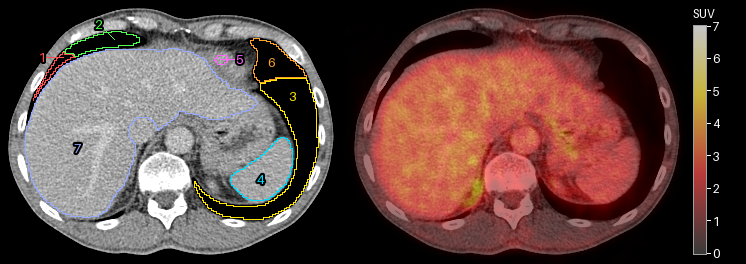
18F-FDG PET/CT, axial view; left: CT; right: fused PET/CT.
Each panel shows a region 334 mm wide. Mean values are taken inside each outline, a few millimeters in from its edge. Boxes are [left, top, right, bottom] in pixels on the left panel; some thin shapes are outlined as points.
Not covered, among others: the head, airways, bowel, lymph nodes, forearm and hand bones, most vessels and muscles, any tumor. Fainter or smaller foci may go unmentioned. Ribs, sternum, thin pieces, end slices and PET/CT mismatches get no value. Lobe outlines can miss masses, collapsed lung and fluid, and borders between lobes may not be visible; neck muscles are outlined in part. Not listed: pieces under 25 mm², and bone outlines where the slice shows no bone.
Lower chest and upper abdomen.
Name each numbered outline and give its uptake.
1: right lower lobe
2: right middle lobe
3: left lower lobe, SUVmean 0.5
4: spleen, SUVmean 2.3
5: right ventricle
6: left upper lobe, SUVmean 0.4
7: liver, SUVmean 3.0
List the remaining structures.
Right adrenal gland: [131, 146, 139, 174]
Left kidney: [205, 177, 218, 191]
Stomach: [196, 105, 275, 171]; SUVmean 2.7
Aorta: [165, 126, 193, 153]; SUVmean 2.8
Inferior vena cava: [130, 118, 155, 144]; SUVmean 2.6
Left deep back muscles: [173, 212, 239, 244]; SUVmean 0.8
Right deep back muscles: [100, 215, 161, 244]; SUVmean 0.9
Vertebrae (parts of two levels): [139, 152, 190, 191] and [174, 192, 186, 205] and [148, 198, 156, 207] and [148, 206, 186, 228]; SUVmean 2.2
Right ribs: [31, 72, 44, 90] and [19, 112, 25, 130] and [17, 154, 27, 179] and [40, 201, 59, 219] and [96, 220, 115, 228]
Left ribs: [288, 44, 303, 62] and [313, 88, 323, 105] and [319, 125, 324, 142] and [308, 166, 319, 188] and [270, 209, 290, 224] and [223, 220, 244, 225]
There is also increased uptake at [127, 181, 135, 196] (peak SUV 5.1 in this picture).